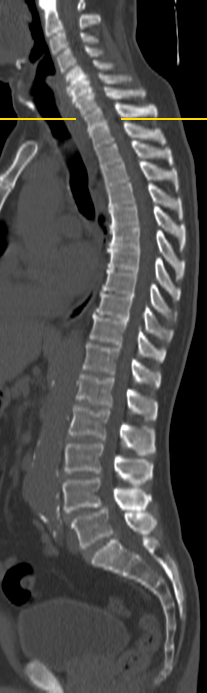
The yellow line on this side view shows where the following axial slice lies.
The line runs through the body of T1.
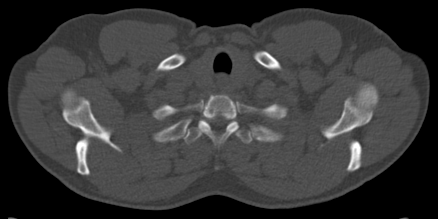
Axial CT, bone window.
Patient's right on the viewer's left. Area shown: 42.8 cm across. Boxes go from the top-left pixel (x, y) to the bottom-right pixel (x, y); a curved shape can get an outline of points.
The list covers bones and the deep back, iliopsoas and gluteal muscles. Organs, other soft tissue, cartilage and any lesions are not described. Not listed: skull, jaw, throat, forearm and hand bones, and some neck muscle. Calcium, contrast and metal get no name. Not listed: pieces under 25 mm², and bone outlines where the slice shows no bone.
[{"structure": "T1 vertebra", "location": "(203, 95) to (236, 119) and (203, 127) to (236, 150)"}, {"structure": "part of T2", "location": "(185, 121) to (210, 143) and (235, 129) to (251, 142) and (228, 121) to (237, 128)"}, {"structure": "left 1st rib", "location": "(260, 104) to (285, 119) and (242, 107) to (255, 113)"}, {"structure": "left 2nd rib", "location": "(248, 123) to (281, 140)"}, {"structure": "right 1st rib", "location": "(154, 106) to (178, 119) and (187, 105) to (196, 110)"}, {"structure": "right 2nd rib", "location": "(154, 117) to (191, 140)"}, {"structure": "left clavicle", "location": "(253, 51) to (281, 70)"}, {"structure": "right clavicle", "location": "(155, 54) to (185, 72)"}, {"structure": "left humerus", "location": "(348, 82) to (379, 117)"}, {"structure": "right humerus", "location": "(60, 87) to (84, 111)"}, {"structure": "left scapula", "location": "outline (347, 99) (370, 117) (351, 133) (362, 149) (362, 161) (350, 171) (347, 169) (350, 152) (346, 140) (338, 137) (328, 141) (321, 131) (322, 126) (330, 125) (340, 117)"}, {"structure": "right scapula", "location": "outline (82, 99) (89, 102) (95, 118) (112, 129) (109, 141) (122, 150) (121, 153) (105, 143) (93, 142) (87, 152) (87, 175) (79, 173) (76, 167) (75, 147) (83, 134) (63, 118) (64, 110)"}, {"structure": "left deep back muscles", "location": "(223, 138) to (251, 168)"}, {"structure": "right deep back muscles", "location": "(182, 138) to (211, 165)"}]